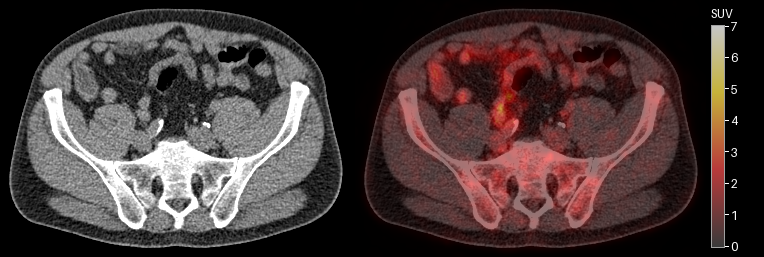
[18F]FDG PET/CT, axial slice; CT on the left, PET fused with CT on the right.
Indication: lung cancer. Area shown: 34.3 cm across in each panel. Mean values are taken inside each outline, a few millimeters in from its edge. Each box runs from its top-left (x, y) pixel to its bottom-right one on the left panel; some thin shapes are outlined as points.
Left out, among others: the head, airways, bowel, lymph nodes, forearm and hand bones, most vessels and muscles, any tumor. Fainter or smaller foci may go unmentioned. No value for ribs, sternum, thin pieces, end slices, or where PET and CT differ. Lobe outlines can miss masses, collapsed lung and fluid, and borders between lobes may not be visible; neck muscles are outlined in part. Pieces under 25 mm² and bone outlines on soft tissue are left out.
The slice passes through the pelvis.
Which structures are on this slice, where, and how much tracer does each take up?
On this slice:
- Left iliac artery: (209, 100) to (219, 111)
- Right iliac artery: (146, 120) to (162, 134)
- Left iliac vein: (187, 127) to (216, 148); SUVmean 1.2
- Right iliac vein: (132, 130) to (148, 146)
- Left deep back muscles: (187, 211) to (208, 230); SUVmean 0.6
- Right deep back muscles: (147, 209) to (173, 231); SUVmean 0.9
- Left gluteus maximus: (238, 191) to (303, 225); SUVmean 0.4
- Right gluteus maximus: (46, 195) to (119, 228); SUVmean 0.6
- Left gluteus medius: outline (311, 110) (319, 117) (322, 136) (319, 153) (310, 171) (268, 196) (244, 199) (244, 192) (258, 170) (298, 139); SUVmean 0.6
- Right gluteus medius: (27, 129) to (111, 205); SUVmean 0.6
- Right gluteus minimus: (41, 110) to (49, 131)
- Left iliopsoas: (212, 89) to (290, 154); SUVmean 0.6
- Right iliopsoas: (64, 104) to (134, 157); SUVmean 0.6
- Left ilium: outline (292, 81) (308, 87) (296, 131) (287, 143) (253, 170) (240, 192) (237, 211) (228, 223) (215, 225) (211, 217) (212, 206) (237, 171) (238, 160) (260, 152) (277, 136) (288, 119); SUVmean 1.5
- Right ilium: outline (54, 87) (60, 89) (63, 116) (69, 131) (90, 152) (103, 160) (113, 161) (117, 176) (143, 207) (145, 219) (139, 228) (132, 228) (121, 220) (117, 203) (97, 170) (55, 136) (44, 100) (46, 90); SUVmean 1.4
- Sacrum: (115, 141) to (236, 228); SUVmean 1.7